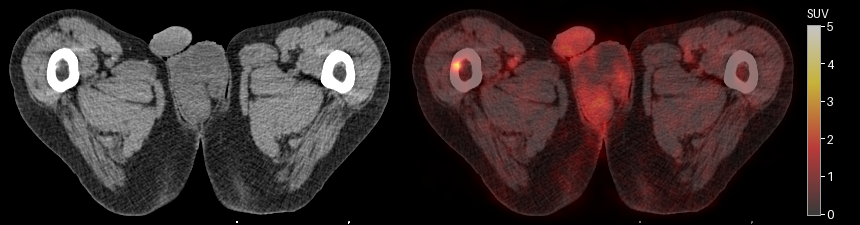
18F-FDG PET/CT, axial view; CT on the left, PET fused with CT on the right.
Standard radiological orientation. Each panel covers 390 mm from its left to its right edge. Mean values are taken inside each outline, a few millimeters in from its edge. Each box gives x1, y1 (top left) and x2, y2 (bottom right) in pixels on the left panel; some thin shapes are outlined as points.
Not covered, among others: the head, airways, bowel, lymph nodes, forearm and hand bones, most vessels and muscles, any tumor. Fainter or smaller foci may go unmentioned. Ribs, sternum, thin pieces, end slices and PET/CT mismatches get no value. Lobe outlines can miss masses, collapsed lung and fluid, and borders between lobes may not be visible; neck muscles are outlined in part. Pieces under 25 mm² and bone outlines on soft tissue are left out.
Upper thighs.
Outlined structures:
- Left gluteus maximus: x1=303 y1=108 x2=341 y2=165; SUVmean 0.4
- Right gluteus maximus: outline 68,114 75,117 90,144 119,172 119,181 108,182 100,176 66,125; SUVmean 0.5
- Left femur: x1=321 y1=50 x2=354 y2=93; SUVmean 0.6
- Right femur: x1=47 y1=47 x2=78 y2=92; SUVmean 0.9